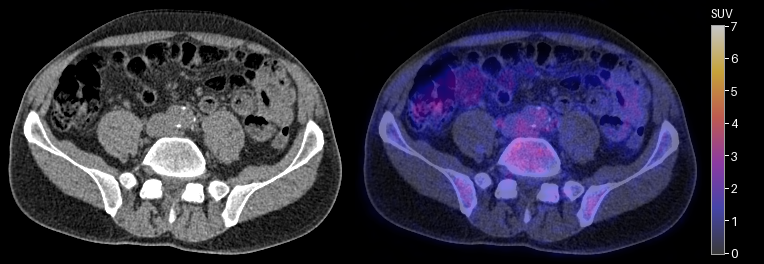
PET/CT with FDG, transverse slice; left: CT; right: fused PET/CT.
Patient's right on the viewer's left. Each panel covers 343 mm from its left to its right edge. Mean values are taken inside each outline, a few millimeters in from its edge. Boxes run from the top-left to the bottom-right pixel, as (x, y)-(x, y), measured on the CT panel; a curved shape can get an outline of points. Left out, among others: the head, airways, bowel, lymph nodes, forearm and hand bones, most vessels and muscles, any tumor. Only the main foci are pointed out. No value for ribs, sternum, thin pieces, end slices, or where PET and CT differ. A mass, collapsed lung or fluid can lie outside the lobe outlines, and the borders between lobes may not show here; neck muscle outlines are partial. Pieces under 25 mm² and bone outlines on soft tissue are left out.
Pelvis.
On this slice:
- Left common iliac artery: (181, 110)-(198, 129)
- Right common iliac artery: (171, 114)-(181, 126)
- Left common iliac vein: (168, 129)-(183, 136)
- Right common iliac vein: (147, 124)-(158, 136)
- Left deep back muscles: (177, 206)-(220, 239); SUVmean 0.6
- Right deep back muscles: (121, 197)-(166, 234); SUVmean 0.6
- Left gluteus medius: outline (314, 157) (318, 157) (317, 173) (301, 196) (261, 216) (252, 219) (242, 216) (254, 194) (289, 177); SUVmean 0.5
- Right gluteus medius: (30, 146)-(99, 205); SUVmean 0.5
- Left psoas: (202, 112)-(241, 160); SUVmean 0.8
- Left iliacus: outline (301, 130) (300, 146) (287, 165) (269, 176) (246, 182) (236, 180) (241, 170) (280, 158); SUVmean 0.6
- Right psoas: (99, 110)-(140, 156); SUVmean 0.7
- Right iliacus: outline (50, 135) (96, 155) (106, 163) (106, 168) (80, 162) (59, 148); SUVmean 0.7
- Left ilium: outline (308, 120) (320, 127) (323, 135) (321, 148) (290, 173) (254, 189) (241, 207) (236, 222) (225, 225) (222, 212) (231, 190) (236, 186) (269, 180) (289, 166) (301, 148); SUVmean 1.5
- Right ilium: outline (31, 110) (35, 110) (44, 133) (59, 149) (85, 166) (112, 175) (121, 197) (113, 217) (105, 210) (99, 186) (86, 171) (27, 139) (24, 126); SUVmean 1.5
- Sacrum: (207, 181)-(229, 200) and (119, 172)-(136, 188) and (184, 184)-(203, 199) and (144, 181)-(158, 186); SUVmean 1.3
- Vertebra: (144, 138)-(204, 176) and (148, 187)-(160, 197); SUVmean 2.2